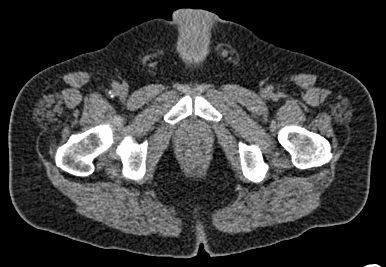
Axial CT, soft-tissue window.
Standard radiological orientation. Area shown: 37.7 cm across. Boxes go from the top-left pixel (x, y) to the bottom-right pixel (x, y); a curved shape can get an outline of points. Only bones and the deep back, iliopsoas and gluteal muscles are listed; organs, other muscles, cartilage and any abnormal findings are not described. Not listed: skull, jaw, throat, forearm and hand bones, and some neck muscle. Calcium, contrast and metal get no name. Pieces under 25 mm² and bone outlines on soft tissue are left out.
Pelvis.
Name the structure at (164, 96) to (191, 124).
Right pubic bone.
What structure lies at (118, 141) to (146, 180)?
Right ischium.
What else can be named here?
Left iliopsoas: (281, 101) to (303, 123)
Right femur: (56, 121) to (116, 176)
Left gluteus maximus: (216, 173) to (329, 232)
Left ischium: (239, 142) to (268, 181)
Right gluteus maximus: (58, 179) to (177, 235)
Left femur: (277, 125) to (331, 168)
Right iliopsoas: (82, 93) to (109, 120)
Left pubic bone: (195, 94) to (221, 121)